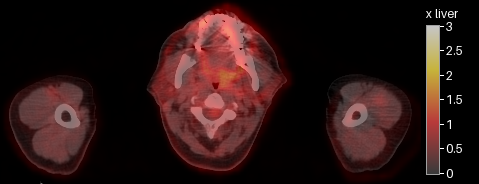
FDG PET/CT, transverse slice; PET fused with CT.
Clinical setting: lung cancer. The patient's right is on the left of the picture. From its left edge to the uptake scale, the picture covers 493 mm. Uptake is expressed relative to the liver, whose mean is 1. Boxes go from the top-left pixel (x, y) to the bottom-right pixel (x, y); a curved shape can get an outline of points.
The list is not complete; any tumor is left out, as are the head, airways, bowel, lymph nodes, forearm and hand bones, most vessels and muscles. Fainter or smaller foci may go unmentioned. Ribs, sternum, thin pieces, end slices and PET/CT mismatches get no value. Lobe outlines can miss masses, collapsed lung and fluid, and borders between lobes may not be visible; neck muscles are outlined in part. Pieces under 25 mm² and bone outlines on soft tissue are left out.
Level of the upper cervical spine.
[{"structure": "left humerus", "location": "(343, 103) to (367, 126)", "uptake": "mean uptake 0.4 times the liver's"}, {"structure": "right humerus", "location": "(54, 103) to (78, 127)", "uptake": "mean uptake 0.2 times the liver's"}, {"structure": "cervical vertebra", "location": "(205, 94) to (222, 107) and outline (195, 96) (197, 97) (193, 100) (194, 108) (199, 109) (203, 117) (209, 121) (220, 118) (225, 112) (234, 114) (233, 118) (215, 127) (212, 137) (208, 136) (205, 126) (192, 111) (191, 99)"}]
There is a focus of increased uptake at the level of the upper neck, left of the midline, in front of the spine (peak uptake 1.5 times the liver's mean), at (220, 72) to (234, 82).